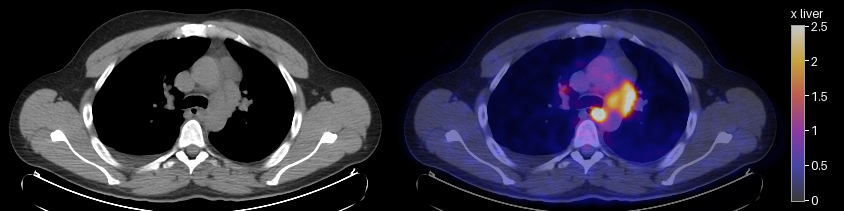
FDG PET/CT, axial view; CT on the left, PET fused with CT on the right.
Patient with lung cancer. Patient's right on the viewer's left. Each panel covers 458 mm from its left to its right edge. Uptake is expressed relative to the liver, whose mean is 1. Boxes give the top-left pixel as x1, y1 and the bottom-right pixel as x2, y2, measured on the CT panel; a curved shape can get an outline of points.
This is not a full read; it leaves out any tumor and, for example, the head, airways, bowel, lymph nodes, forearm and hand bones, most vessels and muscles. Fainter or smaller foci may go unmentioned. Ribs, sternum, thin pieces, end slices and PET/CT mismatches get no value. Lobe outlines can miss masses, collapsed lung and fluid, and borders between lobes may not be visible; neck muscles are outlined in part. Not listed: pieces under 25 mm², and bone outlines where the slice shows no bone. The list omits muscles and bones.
The slice passes through the chest.
Left lower lobe x1=210 y1=127 x2=275 y2=161: mean uptake 0.5 times the liver's. Right lower lobe, x1=110 y1=127 x2=178 y2=160, mean uptake 0.3 times the liver's. The left upper lobe is at x1=225 y1=39 x2=293 y2=147, mean uptake 0.3 times the liver's. The right upper lobe is at x1=93 y1=37 x2=209 y2=146, mean uptake 0.3 times the liver's. Aorta, x1=193 y1=57 x2=219 y2=87 and x1=203 y1=106 x2=228 y2=130, mean uptake 0.8 times the liver's.
A focus of increased uptake lies in the chest, near the midline, next to the aorta, at x1=194 y1=106 x2=210 y2=120; peak above 2.5 times the liver's mean, the top of the scale. Focal uptake in the chest, left of the midline, next to the left upper lobe and the aorta, at x1=210 y1=81 x2=242 y2=116: peak above 2.5 times the liver's mean, the top of the scale.